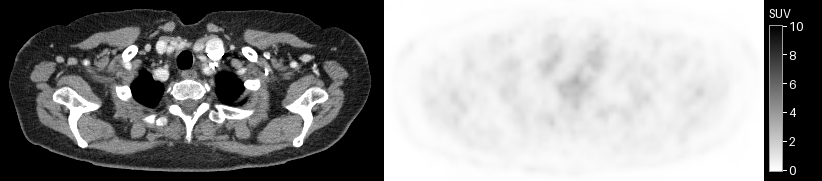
FDG PET/CT, axial view; CT on the left, PET in inverted gray scale on the right.
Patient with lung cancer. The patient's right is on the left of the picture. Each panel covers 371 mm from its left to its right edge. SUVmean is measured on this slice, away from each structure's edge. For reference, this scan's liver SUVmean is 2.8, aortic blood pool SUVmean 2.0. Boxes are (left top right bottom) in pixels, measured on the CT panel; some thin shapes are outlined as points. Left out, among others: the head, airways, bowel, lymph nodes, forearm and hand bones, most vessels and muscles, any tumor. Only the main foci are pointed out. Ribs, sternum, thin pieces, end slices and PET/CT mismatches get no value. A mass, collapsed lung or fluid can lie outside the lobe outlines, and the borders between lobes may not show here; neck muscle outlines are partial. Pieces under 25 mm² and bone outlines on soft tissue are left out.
Lower neck and top of the chest.
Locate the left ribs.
At (244 80 258 90) and (217 106 249 117).
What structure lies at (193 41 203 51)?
Left lobe of the thyroid.
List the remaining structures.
Upper lobe of the left lung: (217 74 243 102)
Vertebrae (parts of two levels): (171 80 204 99) and (199 103 207 108) and (170 105 180 110) and outline 202,108 207,108 193,123 188,141 187,126 184,120 178,114 171,113 170,109 181,111 182,114 193,117 197,109 and (210 111 223 122) and (157 117 164 124); mean SUV 2.3
Right paraspinal muscles: (157 118 183 138); mean SUV 0.8
Left scapula: outline 311,87 322,89 327,97 311,108 311,123 301,144 296,146 293,141 302,131 303,120 285,106; mean SUV 1.1
Left paraspinal muscles: (194 118 220 139); mean SUV 0.7
Right clavicle: (123 46 136 62)
Right lobe of the thyroid: (171 40 188 52)
Right ribs: (117 88 130 99) and (146 116 154 121)
Upper lobe of the right lung: (131 71 161 105)
Left clavicle: (243 48 256 61)
Right scapula: outline 63,87 69,87 86,100 99,104 83,113 77,121 77,130 85,146 78,144 69,126 69,109 53,98; mean SUV 1.1